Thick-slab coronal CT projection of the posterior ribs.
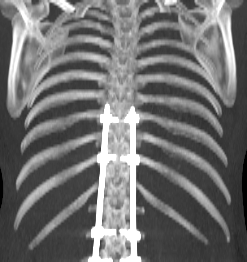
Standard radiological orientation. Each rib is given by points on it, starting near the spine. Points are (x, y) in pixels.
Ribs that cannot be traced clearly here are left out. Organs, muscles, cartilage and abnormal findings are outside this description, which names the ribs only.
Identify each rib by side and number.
Right 3rd rib: (94, 13)
Left 3rd rib: (152, 10)
Right 4th rib: (97, 26) (76, 25)
Left 4th rib: (155, 26) (176, 26)
Right 5th rib: (97, 40) (76, 39)
Left 5th rib: (155, 43) (176, 44)
Right 6th rib: (95, 56) (74, 56)
Left 6th rib: (153, 59) (174, 60) (193, 67)
Right 7th rib: (93, 75) (71, 75) (50, 82)
Left 7th rib: (151, 76) (171, 80) (191, 86)
Right 8th rib: (91, 94) (70, 95) (49, 102)
Left 8th rib: (149, 99) (170, 101) (191, 106)
Right 9th rib: (90, 114) (69, 120) (48, 127)
Left 9th rib: (148, 117) (169, 125) (190, 132)
Right 10th rib: (90, 137) (69, 146) (48, 155)
Left 10th rib: (148, 137) (169, 149) (189, 157)
Right 11th rib: (89, 162) (68, 173) (47, 185)
Left 11th rib: (147, 161) (168, 172) (188, 186)
Right 12th rib: (88, 193) (67, 211) (46, 230)
Left 12th rib: (146, 194) (167, 210) (188, 225)